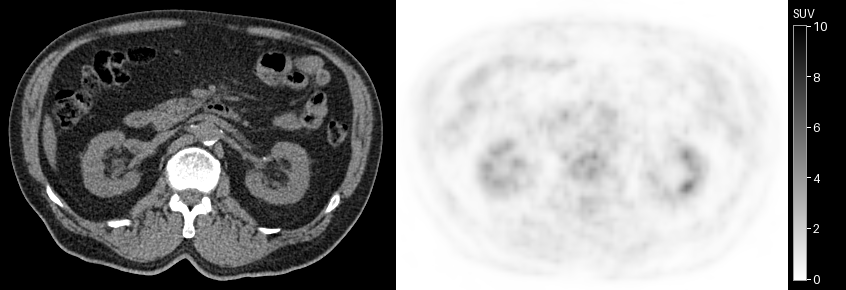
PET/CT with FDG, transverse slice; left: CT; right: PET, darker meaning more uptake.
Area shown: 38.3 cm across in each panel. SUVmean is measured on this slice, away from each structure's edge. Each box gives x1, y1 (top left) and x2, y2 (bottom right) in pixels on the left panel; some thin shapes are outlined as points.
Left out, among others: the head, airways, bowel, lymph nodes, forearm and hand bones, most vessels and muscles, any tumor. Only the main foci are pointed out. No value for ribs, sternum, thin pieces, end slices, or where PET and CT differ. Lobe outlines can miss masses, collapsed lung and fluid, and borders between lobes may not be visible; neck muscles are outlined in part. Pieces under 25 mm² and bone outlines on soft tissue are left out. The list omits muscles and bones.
Abdomen.
Left kidney x1=245 y1=142 x2=310 y2=203: mean SUV 2.4. The right kidney is at x1=80 y1=132 x2=139 y2=197, mean SUV 2.3. The liver is at x1=43 y1=116 x2=56 y2=168. The pancreas is at x1=154 y1=98 x2=193 y2=129, mean SUV 1.6. Aorta, x1=195 y1=121 x2=219 y2=143, mean SUV 1.8. IVC: x1=155 y1=132 x2=168 y2=141.
On PET there is increased uptake at x1=286 y1=182 x2=295 y2=191, in or next to the left kidney (SUV up to 5.3 here).